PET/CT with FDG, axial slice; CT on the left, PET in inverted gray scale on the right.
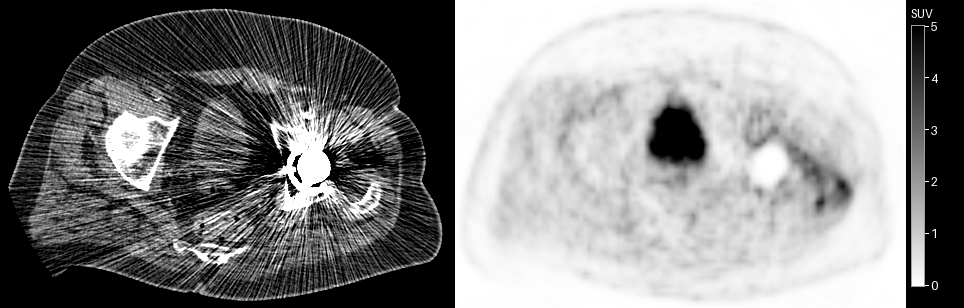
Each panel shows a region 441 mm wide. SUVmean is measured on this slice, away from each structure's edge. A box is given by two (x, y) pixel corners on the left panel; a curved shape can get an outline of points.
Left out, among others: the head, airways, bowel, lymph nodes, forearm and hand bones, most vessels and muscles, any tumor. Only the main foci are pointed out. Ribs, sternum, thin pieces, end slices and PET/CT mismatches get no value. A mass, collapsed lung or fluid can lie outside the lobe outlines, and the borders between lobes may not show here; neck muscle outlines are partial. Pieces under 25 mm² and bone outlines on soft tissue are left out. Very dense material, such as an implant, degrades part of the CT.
Pelvis.
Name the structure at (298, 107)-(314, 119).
Left external iliac or femoral artery.
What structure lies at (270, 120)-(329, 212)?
Left hip bone, SUVmean about 1.4.
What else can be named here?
Urinary bladder: (195, 98)-(240, 158) and (208, 160)-(215, 166); peak over SUV 5, where the scale ends
Right external iliac or femoral artery: (151, 89)-(162, 101)
Right ilium and acetabulum: (105, 111)-(179, 190); SUVmean about 0.8
Right gluteus minimus: outline (93, 109) (96, 111) (96, 132) (115, 168) (113, 175) (97, 164) (86, 135) (86, 119); SUVmean about 0.8
Left gluteus maximus: (254, 230)-(375, 273); SUVmean about 0.7
Right external iliac or femoral vein: (159, 99)-(170, 113)
Left femur: (297, 149)-(334, 186) and (349, 187)-(377, 214); SUVmean about 0.5
Right gluteus medius: (51, 111)-(90, 182); SUVmean about 0.9
Sacrum: (174, 239)-(247, 264); SUVmean about 0.8
Right iliopsoas: (106, 82)-(156, 115); SUVmean about 1.2
Right gluteus maximus: (36, 185)-(173, 265); SUVmean about 0.8
There is increased uptake at (384, 183)-(389, 188) (peak SUV 4.6 in this picture).